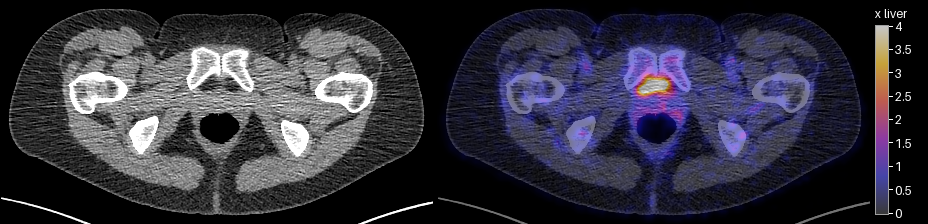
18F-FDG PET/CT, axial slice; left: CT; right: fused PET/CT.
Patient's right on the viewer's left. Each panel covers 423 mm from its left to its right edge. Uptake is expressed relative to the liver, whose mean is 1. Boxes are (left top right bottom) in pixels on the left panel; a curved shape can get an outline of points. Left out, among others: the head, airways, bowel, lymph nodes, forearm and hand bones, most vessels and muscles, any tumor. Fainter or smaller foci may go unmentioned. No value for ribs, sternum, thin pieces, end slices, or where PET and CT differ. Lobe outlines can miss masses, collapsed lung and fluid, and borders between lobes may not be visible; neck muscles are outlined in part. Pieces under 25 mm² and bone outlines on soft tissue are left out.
Pelvic level.
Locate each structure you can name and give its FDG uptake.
Anatomy and uptake:
- Left gluteus maximus: outline 357,118 365,122 359,137 333,163 316,174 252,191 241,189 238,176 246,164 263,159 296,161 305,158 330,132; about 0.2 x liver
- Right gluteus maximus: outline 72,115 97,122 133,155 185,159 196,164 199,169 197,182 189,188 181,188 150,182 121,171 75,137 70,129; about 0.2 x liver
- Left iliopsoas muscle: (304 59 326 77); about 0.3 x liver
- Right iliopsoas muscle: (115 55 139 77); about 0.2 x liver
- Left pubis: (223 49 252 92)
- Left ischium: (281 119 308 155); about 0.7 x liver
- Right pubis: (186 47 219 89); about 0.9 x liver
- Right ischium: (129 116 157 154); about 0.7 x liver
- Left femur: (315 72 372 112); about 0.4 x liver
- Right femur: (69 72 127 113); about 0.4 x liver
There is also increased uptake at (199 74 235 96) (peak above the display maximum of 4 x liver).